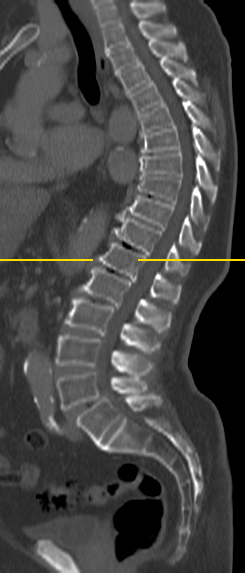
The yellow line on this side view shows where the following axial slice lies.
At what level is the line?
The line runs through the body of T12.
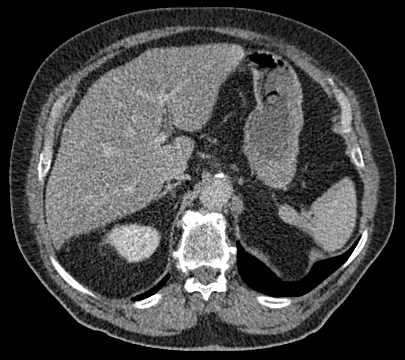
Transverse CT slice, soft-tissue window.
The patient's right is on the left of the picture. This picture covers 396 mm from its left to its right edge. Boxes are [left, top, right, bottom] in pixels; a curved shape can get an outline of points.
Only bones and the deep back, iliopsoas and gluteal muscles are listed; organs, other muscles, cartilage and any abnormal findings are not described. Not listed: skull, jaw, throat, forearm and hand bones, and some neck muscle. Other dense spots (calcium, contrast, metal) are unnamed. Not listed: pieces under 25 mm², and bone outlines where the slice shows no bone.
The part of T11 is at [188, 284, 225, 298]. T12 vertebra at [174, 211, 230, 269] and [218, 276, 224, 281]. Left 9th rib at [352, 148, 364, 166]. Left 10th rib: [343, 231, 365, 267]. Left 11th rib: [257, 296, 288, 307]. Right 9th rib: [38, 153, 50, 180]. Right 10th rib at [52, 259, 94, 297]. Right 11th rib: [135, 295, 160, 307]. The left deep back muscles are at [212, 292, 280, 327]. Right deep back muscles at [132, 295, 200, 331].